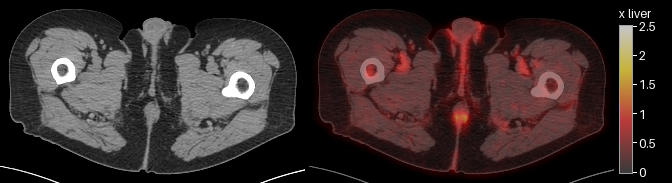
[18F]FDG PET/CT, transverse slice; left: CT; right: fused PET/CT.
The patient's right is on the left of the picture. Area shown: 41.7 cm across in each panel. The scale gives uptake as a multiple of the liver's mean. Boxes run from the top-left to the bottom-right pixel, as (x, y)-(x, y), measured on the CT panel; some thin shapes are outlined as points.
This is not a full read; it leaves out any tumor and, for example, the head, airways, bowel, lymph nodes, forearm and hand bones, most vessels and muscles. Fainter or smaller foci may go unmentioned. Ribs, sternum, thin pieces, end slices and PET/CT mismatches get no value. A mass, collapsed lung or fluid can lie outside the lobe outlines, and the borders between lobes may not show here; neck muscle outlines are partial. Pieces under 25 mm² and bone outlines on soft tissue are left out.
Level of the upper thighs, below the pelvic bones.
The left gluteus maximus is at (175, 111)-(264, 158), about 0.3 x liver. Right gluteus maximus, (41, 99)-(122, 149), about 0.3 x liver. Left femur, (222, 71)-(254, 99), about 0.4 x liver. The right femur is at (51, 57)-(75, 84), about 0.5 x liver.